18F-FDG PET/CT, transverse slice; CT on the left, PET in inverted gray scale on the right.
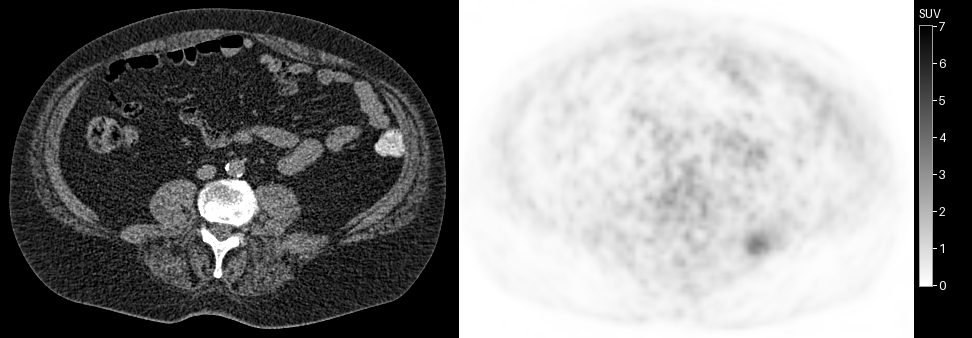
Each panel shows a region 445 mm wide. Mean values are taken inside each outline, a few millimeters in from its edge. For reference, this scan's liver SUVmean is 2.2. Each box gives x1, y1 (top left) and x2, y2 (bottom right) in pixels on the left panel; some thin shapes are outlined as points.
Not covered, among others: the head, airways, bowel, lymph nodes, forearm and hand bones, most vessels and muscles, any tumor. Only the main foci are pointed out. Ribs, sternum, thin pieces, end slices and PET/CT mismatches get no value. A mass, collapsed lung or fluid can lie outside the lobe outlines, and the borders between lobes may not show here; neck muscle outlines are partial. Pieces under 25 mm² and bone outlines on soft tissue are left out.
Abdominal level.
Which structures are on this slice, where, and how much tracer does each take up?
Structures:
- Aorta: x1=225 y1=159 x2=244 y2=175; SUVmean 1.7, below the liver
- Inferior vena cava: x1=196 y1=164 x2=215 y2=178
- Left deep back muscles: x1=227 y1=246 x2=289 y2=295; SUVmean 0.8
- Right deep back muscles: x1=145 y1=241 x2=211 y2=288; SUVmean 0.7
- Left psoas: x1=258 y1=186 x2=295 y2=232; SUVmean 1.0
- Right psoas: x1=152 y1=181 x2=194 y2=226; SUVmean 0.9
- Vertebra: x1=198 y1=181 x2=255 y2=225 and outline 202,232 214,236 219,243 229,238 237,238 238,245 230,248 221,258 220,277 213,274 216,268 215,252 209,243 204,242; SUVmean 1.9